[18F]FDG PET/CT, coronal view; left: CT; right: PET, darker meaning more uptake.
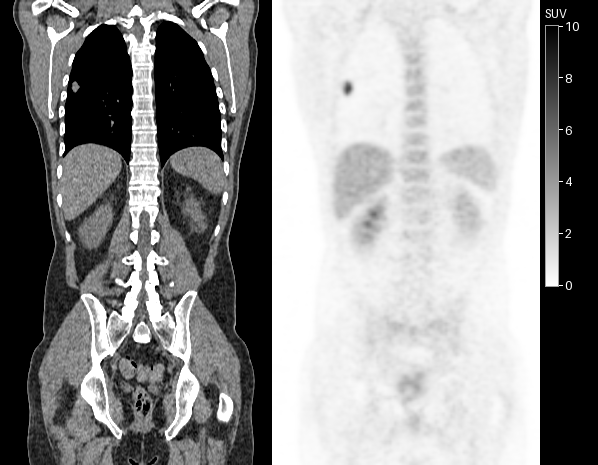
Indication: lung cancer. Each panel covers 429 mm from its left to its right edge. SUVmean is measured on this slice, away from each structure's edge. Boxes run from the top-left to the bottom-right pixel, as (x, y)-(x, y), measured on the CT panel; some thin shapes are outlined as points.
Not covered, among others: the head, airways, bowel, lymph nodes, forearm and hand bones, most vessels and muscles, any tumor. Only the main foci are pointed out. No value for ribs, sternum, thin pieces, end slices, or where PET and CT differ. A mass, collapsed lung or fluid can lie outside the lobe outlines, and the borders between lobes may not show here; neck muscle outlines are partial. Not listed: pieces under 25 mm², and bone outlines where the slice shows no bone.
The plane lies in the back part of the trunk.
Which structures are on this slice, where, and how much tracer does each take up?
Left kidney at (184, 197)-(203, 228). The right kidney is at (79, 204)-(111, 246), SUVmean 3.4. Liver (60, 144)-(120, 218): SUVmean 2.8. The left lower lobe is at (154, 54)-(222, 164), SUVmean 0.5. Right lower lobe, (63, 69)-(131, 162), SUVmean 0.5. Left upper lobe, (155, 22)-(209, 72), SUVmean 0.4. Right upper lobe, (66, 24)-(130, 102), SUVmean 0.4. Spleen (169, 148)-(223, 194): SUVmean 2.1. The left deep back muscles are at (139, 0)-(157, 14), SUVmean 0.9. Right deep back muscles, (110, 0)-(130, 16), SUVmean 1.0. Left gluteus maximus (226, 349)-(238, 395) and (209, 441)-(223, 464): SUVmean 0.6. Right gluteus maximus (48, 418)-(74, 464) and (40, 362)-(56, 406): SUVmean 0.6. Left gluteus medius (191, 300)-(229, 391): SUVmean 0.6. The right gluteus medius is at (46, 300)-(88, 381), SUVmean 0.5. Left psoas at (160, 216)-(173, 248). Right psoas, (111, 208)-(128, 254), SUVmean 0.7. The left hip bone is at (165, 291)-(197, 440), SUVmean 1.1. Right ilium, acetabulum and ischium, outline (87, 292) (98, 300) (105, 311) (105, 336) (110, 353) (101, 358) (99, 366) (105, 382) (108, 415) (111, 421) (120, 429) (119, 438) (113, 434) (103, 421) (95, 417) (92, 407) (81, 395) (81, 384) (85, 375) (92, 370) (92, 324) (90, 323) (89, 311) (81, 297) (81, 294) (86, 294), SUVmean 1.0. The sacrum is at (106, 311)-(133, 351) and (150, 311)-(175, 351) and (132, 322)-(150, 342), SUVmean 1.7. The left clavicle is at (192, 0)-(216, 18), SUVmean 1.0. Right clavicle, (53, 0)-(77, 18), SUVmean 0.7. Left femur, (217, 394)-(232, 421), SUVmean 0.3. Left scapula, outline (222, 22) (226, 22) (224, 40) (232, 79) (234, 111) (231, 111) (231, 81) (225, 47) (222, 39) (210, 31) (210, 28) (218, 28) and (220, 0)-(238, 5) and (201, 19)-(205, 27), SUVmean 0.8. Right scapula outline (71, 21) (71, 29) (56, 41) (52, 49) (50, 67) (50, 108) (52, 117) (49, 117) (48, 92) (51, 41) (48, 35) (48, 26) (52, 26) (55, 32) (62, 32) (69, 27) and (32, 0)-(52, 14): SUVmean 0.6. Vertebrae (parts of 17 levels) (129, 6)-(141, 16) and (140, 11)-(159, 27) and (115, 17)-(131, 27) and (129, 28)-(150, 50) and (132, 51)-(152, 66) and (132, 67)-(152, 81) and (132, 82)-(152, 96) and (131, 97)-(152, 113) and (132, 114)-(155, 128) and (132, 131)-(155, 145) and (131, 148)-(157, 164) and (129, 167)-(158, 183) and (128, 186)-(159, 203) and (130, 206)-(142, 226) and (145, 206)-(157, 226) and (130, 231)-(136, 243) and (151, 231)-(158, 243) and (122, 251)-(140, 269) and (147, 251)-(166, 276) and (124, 272)-(140, 299) and (146, 272)-(157, 299) and (116, 277)-(122, 284) and (169, 281)-(172, 286) and (124, 292)-(136, 310) and (146, 292)-(161, 312): SUVmean 2.1. The right ribs are at (106, 19)-(115, 23) and (84, 24)-(97, 36) and (123, 34)-(127, 40) and (69, 54)-(73, 65) and (63, 75)-(68, 85) and (61, 92)-(65, 100) and (59, 107)-(63, 117) and (60, 124)-(64, 134) and (59, 142)-(63, 155) and (57, 165)-(60, 177) and (57, 195)-(60, 205) and (66, 231)-(69, 239). The left ribs are at (160, 13)-(182, 23) and (150, 32)-(154, 38) and (198, 43)-(205, 53) and (151, 45)-(153, 53) and (212, 67)-(216, 80) and (216, 88)-(221, 96) and (219, 103)-(224, 113) and (221, 120)-(225, 132) and (221, 139)-(225, 151) and (224, 163)-(227, 173) and (223, 191)-(227, 203) and (214, 225)-(218, 233).
Increased uptake in or close to the right kidney lies at (93, 221)-(98, 226) and (98, 212)-(104, 216); brightest of these: peak SUV 5.6 in this picture.
Focal uptake in the right lung field, in or next to the right upper lobe, at (71, 82)-(78, 93): peak SUV 7.0 in this picture.